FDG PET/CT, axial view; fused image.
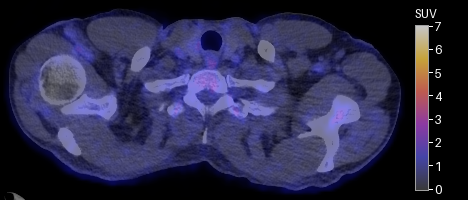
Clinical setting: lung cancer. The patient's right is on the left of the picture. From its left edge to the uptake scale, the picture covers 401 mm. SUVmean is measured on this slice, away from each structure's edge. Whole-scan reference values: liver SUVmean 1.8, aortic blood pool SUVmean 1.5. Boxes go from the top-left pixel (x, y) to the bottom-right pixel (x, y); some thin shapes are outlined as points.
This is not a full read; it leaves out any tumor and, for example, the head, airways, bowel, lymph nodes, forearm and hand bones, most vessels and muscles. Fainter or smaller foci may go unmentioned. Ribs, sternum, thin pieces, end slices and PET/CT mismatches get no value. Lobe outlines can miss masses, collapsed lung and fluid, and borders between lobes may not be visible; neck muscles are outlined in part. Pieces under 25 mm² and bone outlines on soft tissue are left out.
Lower neck and top of the chest.
| Structure | Location | Uptake |
|---|---|---|
| left thyroid lobe | (224, 35) to (237, 57) | - |
| right thyroid lobe | (181, 32) to (200, 60) | SUVmean 1.2, below the liver |
| left deep back muscles | (212, 114) to (242, 146) | SUVmean 0.7 |
| right deep back muscles | (171, 110) to (199, 140) | SUVmean 0.8 |
| left clavicle | (259, 40) to (275, 62) | SUVmean 0.3 |
| right clavicle | (131, 47) to (149, 73) | SUVmean 0.6 |
| right humerus | (37, 54) to (85, 107) | SUVmean 0.3 |
| left scapula | (304, 95) to (359, 171) | SUVmean 1.1 |
| right scapula | (58, 91) to (116, 118) and (57, 128) to (79, 154) | SUVmean 1.1 |
| vertebrae (parts of two levels) | (183, 71) to (231, 118) and (230, 102) to (246, 117) and (168, 104) to (182, 114) | SUVmean 1.7 |
| right rib | (147, 75) to (188, 92) | - |
| left ribs | (227, 76) to (275, 91) and (241, 99) to (276, 114) | - |